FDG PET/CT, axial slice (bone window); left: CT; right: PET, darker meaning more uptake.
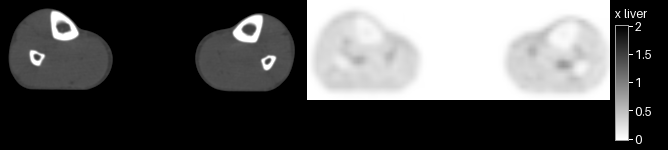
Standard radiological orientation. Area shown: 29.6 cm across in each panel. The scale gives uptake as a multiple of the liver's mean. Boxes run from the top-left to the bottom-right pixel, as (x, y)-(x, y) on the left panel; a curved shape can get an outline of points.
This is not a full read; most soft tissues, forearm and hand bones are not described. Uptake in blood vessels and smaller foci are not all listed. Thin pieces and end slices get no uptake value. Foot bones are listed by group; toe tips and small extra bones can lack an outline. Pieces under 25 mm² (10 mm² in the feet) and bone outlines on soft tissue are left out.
Lower legs.
Left fibula: (261, 54)-(276, 70). The right fibula is at (29, 49)-(44, 66). The left tibia is at (232, 14)-(263, 43), mean uptake 0.2 times the liver's. Right tibia (49, 10)-(78, 42): mean uptake 0.1 times the liver's.